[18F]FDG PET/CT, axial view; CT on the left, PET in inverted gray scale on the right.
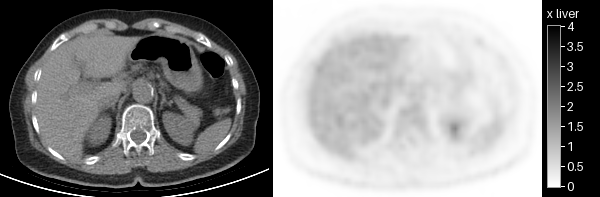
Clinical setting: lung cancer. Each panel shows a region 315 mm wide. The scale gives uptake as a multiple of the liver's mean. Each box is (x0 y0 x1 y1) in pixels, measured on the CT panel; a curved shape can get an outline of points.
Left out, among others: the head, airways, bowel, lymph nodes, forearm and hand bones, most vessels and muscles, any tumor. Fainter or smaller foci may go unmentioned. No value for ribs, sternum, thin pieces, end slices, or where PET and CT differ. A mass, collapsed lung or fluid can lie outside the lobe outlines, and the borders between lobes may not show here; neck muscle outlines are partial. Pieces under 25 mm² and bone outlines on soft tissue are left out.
Abdomen.
Structures:
Left adrenal gland: (160 96 168 108)
Right adrenal gland: (101 105 114 111)
Left kidney: (162 112 195 145); mean uptake 1.1 times the liver's
Right kidney: (88 117 110 144); mean uptake 1.0 times the liver's
Liver: (37 35 140 161); here 1.0 times the whole liver's mean
Pancreas: (177 98 201 126)
Spleen: (193 118 231 154); mean uptake 0.7 times the liver's
Stomach: (133 35 202 93); mean uptake 0.4 times the liver's
Aorta: (133 80 152 103); mean uptake 0.8 times the liver's
Inferior vena cava: (98 91 119 107)
Left deep back muscles: (144 148 182 171); mean uptake 0.3 times the liver's
Right deep back muscles: (91 150 134 172); mean uptake 0.3 times the liver's
Vertebra: (121 105 155 154); mean uptake 0.9 times the liver's
Right ribs: (51 41 58 49) and (35 70 40 80) and (32 92 35 101) and (32 116 37 131) and (114 135 120 145) and (49 148 61 158) and (85 157 98 163)
Left ribs: (199 36 209 46) and (225 56 232 65) and (233 79 237 88) and (237 99 240 112) and (156 132 159 138) and (217 135 229 148) and (179 154 193 159)